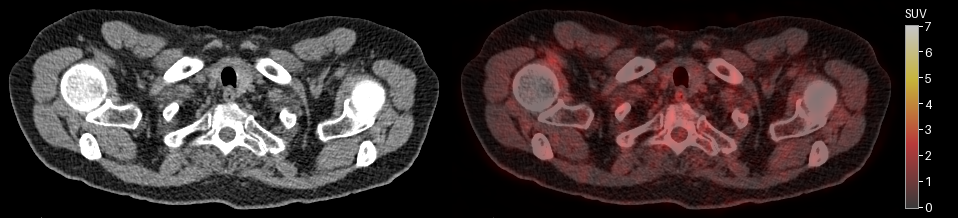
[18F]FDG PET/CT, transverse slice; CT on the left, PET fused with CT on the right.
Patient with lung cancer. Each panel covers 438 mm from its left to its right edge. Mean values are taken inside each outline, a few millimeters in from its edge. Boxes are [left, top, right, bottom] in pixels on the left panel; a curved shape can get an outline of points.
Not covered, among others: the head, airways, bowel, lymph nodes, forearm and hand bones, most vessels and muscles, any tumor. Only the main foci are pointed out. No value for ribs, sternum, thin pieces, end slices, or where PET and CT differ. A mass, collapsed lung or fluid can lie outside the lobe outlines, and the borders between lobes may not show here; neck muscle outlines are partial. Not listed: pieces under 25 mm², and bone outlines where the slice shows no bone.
Lower neck and top of the chest.
Outlined structures:
Left thyroid lobe: [232, 58, 252, 93]; SUVmean 1.0
Right thyroid lobe: [210, 58, 231, 79]
Left deep back muscles: [230, 149, 260, 172]; SUVmean 0.9
Right deep back muscles: [189, 146, 220, 171]; SUVmean 0.8
Left clavicle: [256, 58, 290, 84]; SUVmean 1.3
Right clavicle: [164, 57, 202, 83]; SUVmean 0.7
Left humerus: [344, 79, 385, 118]; SUVmean 0.5
Right humerus: [61, 63, 108, 114]; SUVmean 0.4
Left scapula: [318, 106, 374, 139] and [357, 141, 377, 165]; SUVmean 0.9
Right scapula: [84, 98, 140, 128] and [79, 133, 100, 159]; SUVmean 0.8
Vertebrae (parts of two levels): [232, 104, 246, 115] and outline 219,106 225,116 240,122 243,131 257,139 263,154 256,154 243,145 235,145 228,152 214,143 190,145 193,139 212,129 213,116; SUVmean 1.4
Right ribs: [164, 104, 178, 120] and outline 204,117 205,126 186,134 177,146 165,142 165,136 191,126
Left ribs: [279, 110, 295, 128] and [246, 117, 283, 152]